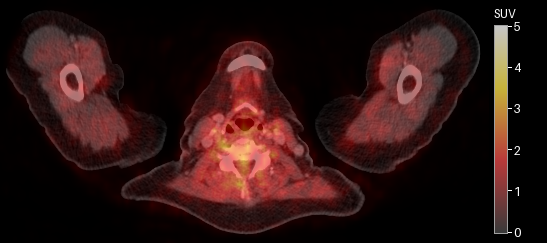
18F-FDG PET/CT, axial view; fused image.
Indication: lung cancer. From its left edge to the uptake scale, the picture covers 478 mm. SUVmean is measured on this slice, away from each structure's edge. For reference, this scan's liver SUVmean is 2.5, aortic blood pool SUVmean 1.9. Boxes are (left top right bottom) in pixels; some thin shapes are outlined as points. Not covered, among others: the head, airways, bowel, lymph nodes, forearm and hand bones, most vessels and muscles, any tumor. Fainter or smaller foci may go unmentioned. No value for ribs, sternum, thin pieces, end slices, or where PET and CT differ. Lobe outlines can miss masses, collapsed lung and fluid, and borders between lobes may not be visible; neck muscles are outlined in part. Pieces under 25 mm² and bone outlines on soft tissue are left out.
Level of the middle cervical spine.
The left paraspinal muscles (part) are at (254 175 274 195), mean SUV 1.8. Right paraspinal muscles (part), (215 178 236 195), mean SUV 2.1. Left humerus, (397 64 421 103), mean SUV 0.8. Right humerus, (60 63 82 100), mean SUV 0.9. Cervical vertebrae (parts of two levels): (237 139 247 143) and (218 142 270 177).